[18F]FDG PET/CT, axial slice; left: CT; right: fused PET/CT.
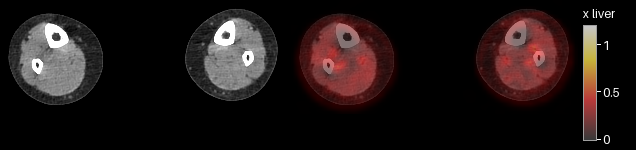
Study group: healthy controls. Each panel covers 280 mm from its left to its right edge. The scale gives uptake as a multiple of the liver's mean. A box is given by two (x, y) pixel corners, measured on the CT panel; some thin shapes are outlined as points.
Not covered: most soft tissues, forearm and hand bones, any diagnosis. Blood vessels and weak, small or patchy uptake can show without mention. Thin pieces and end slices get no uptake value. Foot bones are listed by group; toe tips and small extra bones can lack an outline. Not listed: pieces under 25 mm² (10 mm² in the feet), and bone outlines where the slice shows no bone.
The slice passes through the lower legs.
Structures:
Left fibula: (242, 51)-(253, 65)
Right fibula: (32, 58)-(42, 73)
Left tibia: (214, 21)-(235, 46); mean uptake 0.1 times the liver's
Right tibia: (44, 23)-(68, 48); mean uptake 0.1 times the liver's